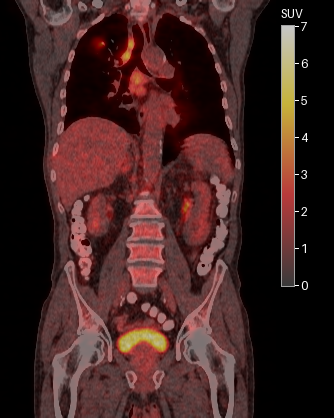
PET/CT with FDG, coronal reformat; fused image.
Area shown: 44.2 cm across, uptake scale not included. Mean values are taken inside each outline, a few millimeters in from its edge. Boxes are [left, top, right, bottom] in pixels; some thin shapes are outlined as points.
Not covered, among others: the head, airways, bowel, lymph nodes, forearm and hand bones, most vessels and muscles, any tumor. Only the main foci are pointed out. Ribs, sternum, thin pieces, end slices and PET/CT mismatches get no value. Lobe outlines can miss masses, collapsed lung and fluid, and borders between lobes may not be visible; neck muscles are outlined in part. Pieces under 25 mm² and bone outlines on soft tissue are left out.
The plane lies in the middle of the trunk.
The right adrenal gland is at [118, 157, 129, 173]. The urinary bladder is at [116, 328, 168, 353], peak SUV 6.4 in this picture. Left kidney, [183, 180, 209, 237], SUVmean about 1.5, similar to the liver. Right kidney, [87, 195, 108, 235], SUVmean about 1.6, similar to the liver. The liver is at [55, 118, 129, 209], SUVmean about 1.6. Left lower lobe, [163, 94, 231, 162] and [230, 150, 234, 160], SUVmean about 0.5, well below the liver. Right lower lobe [64, 75, 138, 132]: SUVmean about 0.4, well below the liver. Left upper lobe [155, 15, 221, 100]: SUVmean about 0.4, well below the liver. The right upper lobe is at [68, 15, 126, 80], SUVmean about 0.5 outside the focus, well below the liver. The spleen is at [186, 135, 232, 181], SUVmean about 1.3, below the liver. Aorta [143, 105, 162, 185] and [146, 49, 163, 72] and [151, 94, 155, 98]: SUVmean about 1.3, below the liver. Left iliac vein, [158, 277, 174, 310], SUVmean about 1.2, below the liver. Right iliac vein [113, 272, 129, 306]: SUVmean about 1.2, below the liver. Pulmonary artery [160, 66, 173, 78]: SUVmean about 1.3, below the liver. Left gluteus medius, [221, 274, 240, 344], SUVmean about 0.6. Right gluteus medius [41, 274, 68, 351]: SUVmean about 0.6. The left gluteus minimus is at [210, 296, 229, 346], SUVmean about 0.8. Right gluteus minimus, outline 71,294 78,311 76,327 72,335 56,348 55,345 68,323 68,298, SUVmean about 0.7. Left iliopsoas outline 167,223 187,268 188,291 191,294 198,291 205,279 208,276 212,276 212,284 204,299 190,312 183,312 177,303 165,273 164,246 167,241 165,235: SUVmean about 0.7. The right iliopsoas is at outline 122,225 125,227 126,235 124,240 125,256 121,275 110,305 104,316 99,316 83,299 79,285 86,285 95,292 99,290 102,264 111,246 115,243, SUVmean about 0.7. Left ilium and acetabulum outline 218,259 226,267 218,283 208,313 209,336 196,335 189,338 185,344 180,345 180,357 176,359 176,337 179,335 179,330 189,313 207,297 213,284: SUVmean about 1.0. Left pubic bone [153, 369, 163, 389]: SUVmean about 1.1. The right ilium and acetabulum are at outline 68,261 73,262 73,276 77,290 82,299 100,317 110,337 110,361 107,357 106,349 101,346 98,340 80,338 77,333 79,311 73,289 68,282 68,276 65,271 65,264, SUVmean about 1.0. The right pubic bone is at [125, 371, 135, 387], SUVmean about 1.1. The left clavicle is at [176, 0, 185, 5]. Right clavicle at [93, 0, 101, 6]. The left femur is at [183, 334, 234, 417], SUVmean about 0.5. The right femur is at [52, 336, 103, 417], SUVmean about 0.5. Left humerus, [212, 0, 234, 12], SUVmean about 0.5. Right humerus, [40, 0, 72, 25], SUVmean about 0.4. Right scapula at [79, 2, 85, 8]. The vertebrae (parts of 8 levels) are at [130, 0, 149, 3] and [130, 4, 147, 14] and [137, 17, 142, 20] and [141, 191, 147, 194] and [130, 201, 160, 216] and [127, 221, 163, 239] and [127, 244, 163, 261] and [127, 266, 160, 286], SUVmean about 1.9. Right ribs at [92, 15, 103, 23] and [77, 30, 86, 38] and [68, 51, 73, 61] and [64, 71, 68, 81] and [60, 90, 65, 98] and [61, 105, 65, 115] and [57, 122, 63, 134] and [52, 142, 57, 155] and [51, 169, 54, 181] and [58, 202, 63, 211]. The left ribs are at [180, 17, 190, 23] and [194, 28, 204, 35] and [207, 45, 214, 53] and [215, 64, 220, 72] and [221, 81, 225, 91] and [221, 97, 226, 108] and [225, 116, 231, 128] and [230, 139, 237, 149] and [235, 159, 239, 168] and [232, 191, 235, 200].
A focus of increased uptake lies in the right lung field, in or next to the right upper lobe, at [121, 37, 133, 63]; peak SUV 4.6 in this picture. A focus of increased uptake lies in the chest, near the midline, at [129, 71, 143, 93]; peak SUV 3.8 in this picture. There is a focus of increased uptake at the edge of the right upper lobe (peak SUV 3.4 in this picture), at [97, 41, 103, 46].